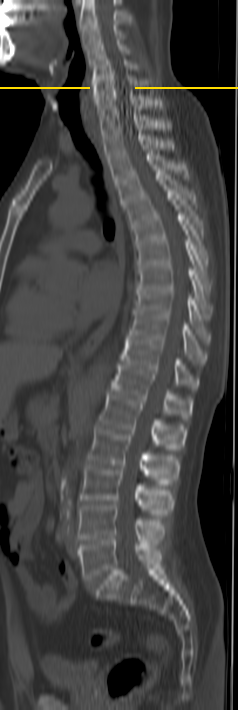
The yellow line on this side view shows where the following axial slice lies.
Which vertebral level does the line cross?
The slice is at C6.
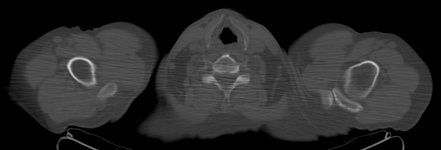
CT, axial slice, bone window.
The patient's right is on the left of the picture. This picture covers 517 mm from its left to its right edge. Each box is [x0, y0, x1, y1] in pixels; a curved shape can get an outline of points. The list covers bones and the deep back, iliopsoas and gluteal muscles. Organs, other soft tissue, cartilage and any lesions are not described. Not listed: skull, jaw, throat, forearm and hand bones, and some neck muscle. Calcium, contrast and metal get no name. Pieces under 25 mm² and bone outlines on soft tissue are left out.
C6 vertebra: [202, 54, 247, 73] and outline 203,78 213,79 223,87 229,87 236,80 248,81 235,85 229,93 228,98 226,98 224,92 216,84 204,82 202,80. The part of C7 is at [237, 74, 249, 79] and [202, 74, 214, 79]. Left clavicle: [322, 91, 332, 104]. Left humerus: [343, 60, 379, 99]. Right humerus: [67, 56, 96, 86]. Left scapula: [332, 88, 361, 111]. Right scapula at [98, 83, 115, 98]. Left deep back muscles (part) at [233, 87, 252, 107]. The right deep back muscles (part) are at [197, 88, 217, 107].